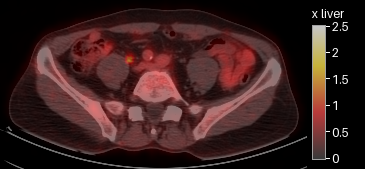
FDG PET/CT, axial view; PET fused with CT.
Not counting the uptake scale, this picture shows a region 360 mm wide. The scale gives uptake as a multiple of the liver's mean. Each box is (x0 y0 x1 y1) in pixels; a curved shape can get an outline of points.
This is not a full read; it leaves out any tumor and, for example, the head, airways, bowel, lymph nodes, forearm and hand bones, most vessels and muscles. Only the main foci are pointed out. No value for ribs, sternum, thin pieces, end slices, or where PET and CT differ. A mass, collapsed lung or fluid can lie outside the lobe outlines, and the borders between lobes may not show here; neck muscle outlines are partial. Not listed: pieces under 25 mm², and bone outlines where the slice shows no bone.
Pelvic level.
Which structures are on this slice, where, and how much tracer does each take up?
Left iliac artery at (156 55 170 65). Right iliac artery: (142 51 152 60). The left common iliac vein is at (145 63 163 69). The right common iliac vein is at (134 62 145 71). The left deep back muscles are at (160 124 190 147), mean uptake 0.3 times the liver's. The right deep back muscles are at (118 121 149 145), mean uptake 0.3 times the liver's. Left gluteus medius outline 268,88 272,90 271,100 252,122 219,135 209,133 220,120: mean uptake 0.2 times the liver's. Right gluteus medius, outline 39,75 51,81 92,117 98,130 90,130 53,109 38,90 36,80, mean uptake 0.3 times the liver's. Left psoas (186 58 215 90): mean uptake 0.2 times the liver's. Left iliacus: (213 92 241 105). Right psoas (98 55 128 86): mean uptake 0.3 times the liver's. The right iliacus is at outline 61,71 89,89 96,97 91,98 78,91 65,79. Left ilium, outline 273,60 280,69 275,84 251,96 221,117 209,127 203,137 195,138 194,129 208,110 245,93 262,75 268,62, mean uptake 0.4 times the liver's. Right ilium, outline 44,47 49,50 53,64 63,79 83,96 98,102 115,128 113,140 103,135 100,125 87,110 38,69 37,56, mean uptake 0.4 times the liver's. Sacrum at (106 102 122 113) and (129 107 139 114) and (192 107 199 112). Vertebra, (134 72 186 103) and (163 110 176 120) and (133 113 141 120), mean uptake 0.6 times the liver's.